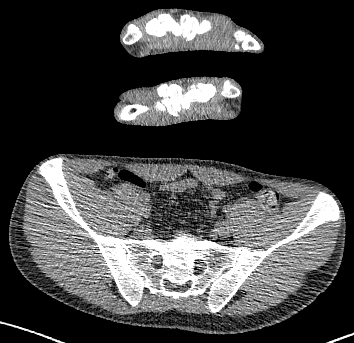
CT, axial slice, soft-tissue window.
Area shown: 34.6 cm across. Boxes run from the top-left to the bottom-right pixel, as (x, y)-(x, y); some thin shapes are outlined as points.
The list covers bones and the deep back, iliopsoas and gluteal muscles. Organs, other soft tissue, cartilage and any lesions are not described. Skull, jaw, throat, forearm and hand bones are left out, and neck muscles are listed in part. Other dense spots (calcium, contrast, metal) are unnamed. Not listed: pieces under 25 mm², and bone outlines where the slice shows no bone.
The slice passes through the pelvis.
[{"structure": "left iliac bone", "location": "outline (319, 193) (328, 194) (335, 201) (338, 217) (319, 224) (267, 254) (229, 300) (213, 312) (208, 304) (212, 284) (234, 266) (240, 252) (263, 250) (289, 235) (306, 218)"}, {"structure": "right iliac bone", "location": "outline (58, 157) (62, 160) (60, 167) (68, 191) (79, 212) (97, 231) (122, 240) (127, 261) (142, 285) (135, 305) (122, 295) (96, 241) (67, 214) (40, 173) (44, 162)"}, {"structure": "sacrum", "location": "(122, 236)-(239, 298)"}, {"structure": "left paraspinal muscles", "location": "(180, 297)-(204, 312)"}, {"structure": "right paraspinal muscles", "location": "(145, 294)-(171, 310)"}, {"structure": "left gluteus maximus", "location": "(229, 280)-(299, 315)"}, {"structure": "right gluteus maximus", "location": "outline (34, 250) (50, 254) (102, 283) (121, 300) (122, 309) (106, 309) (69, 289) (43, 270) (35, 259)"}, {"structure": "left gluteus medius", "location": "(246, 223)-(336, 287)"}, {"structure": "right gluteus medius", "location": "(24, 196)-(107, 276)"}, {"structure": "right gluteus minimus", "location": "outline (41, 185) (48, 189) (54, 201) (73, 220) (79, 230) (61, 221) (52, 213) (41, 195)"}, {"structure": "left iliopsoas muscle", "location": "(225, 199)-(312, 245)"}, {"structure": "right iliopsoas muscle", "location": "(68, 176)-(142, 233)"}]